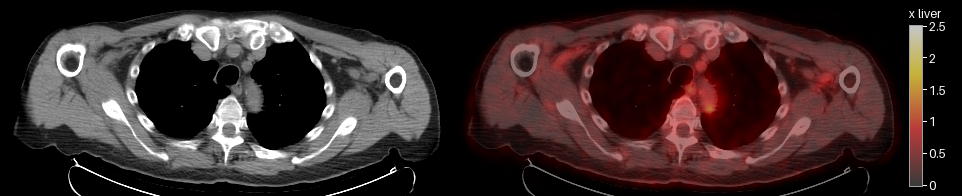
PET/CT with FDG, axial slice; left: CT; right: fused PET/CT.
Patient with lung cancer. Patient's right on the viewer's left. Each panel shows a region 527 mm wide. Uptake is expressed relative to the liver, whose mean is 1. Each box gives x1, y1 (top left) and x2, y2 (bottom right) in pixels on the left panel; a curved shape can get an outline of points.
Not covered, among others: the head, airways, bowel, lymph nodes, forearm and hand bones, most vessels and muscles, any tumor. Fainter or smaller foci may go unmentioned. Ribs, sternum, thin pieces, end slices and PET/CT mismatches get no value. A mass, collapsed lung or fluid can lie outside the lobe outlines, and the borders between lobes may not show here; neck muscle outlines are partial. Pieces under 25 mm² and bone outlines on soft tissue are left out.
The slice passes through the chest.
| Structure | Location | Uptake |
|---|---|---|
| lower lobe of the left lung | x1=263 y1=144 x2=282 y2=148 | - |
| upper lobe of the left lung | x1=247 y1=42 x2=325 y2=144 | about 0.2 x liver |
| upper lobe of the right lung | x1=136 y1=40 x2=228 y2=137 | about 0.2 x liver |
| left paraspinal muscles | x1=231 y1=146 x2=251 y2=163 | about 0.4 x liver |
| right paraspinal muscles | x1=199 y1=141 x2=222 y2=161 | about 0.4 x liver |
| left clavicle | x1=249 y1=31 x2=266 y2=48 | - |
| right clavicle | x1=194 y1=25 x2=220 y2=49 | about 0.7 x liver |
| left humerus | x1=385 y1=66 x2=405 y2=92 | about 0.3 x liver |
| right humerus | x1=56 y1=44 x2=85 y2=75 | about 0.1 x liver |
| left scapula | outline 348,117 354,117 356,120 349,132 338,134 315,156 300,163 293,160 294,156 302,158 323,147 | - |
| right scapula | outline 110,99 116,102 136,136 151,150 165,153 166,158 151,154 137,140 124,121 106,112 103,103 | - |
| sternum | x1=238 y1=19 x2=262 y2=36 | - |
| vertebrae (parts of two levels) | x1=218 y1=97 x2=241 y2=113 and x1=212 y1=112 x2=242 y2=160 | - |
| right ribs | x1=171 y1=28 x2=189 y2=40 and x1=143 y1=43 x2=153 y2=52 and x1=131 y1=66 x2=138 y2=77 and x1=127 y1=90 x2=136 y2=104 and x1=139 y1=116 x2=153 y2=131 and x1=212 y1=116 x2=216 y2=123 and x1=176 y1=142 x2=197 y2=149 | - |
| left ribs | x1=276 y1=28 x2=292 y2=37 and x1=310 y1=54 x2=321 y2=69 and x1=324 y1=83 x2=331 y2=94 and x1=323 y1=105 x2=333 y2=118 and x1=306 y1=127 x2=321 y2=140 and x1=252 y1=145 x2=283 y2=158 | - |